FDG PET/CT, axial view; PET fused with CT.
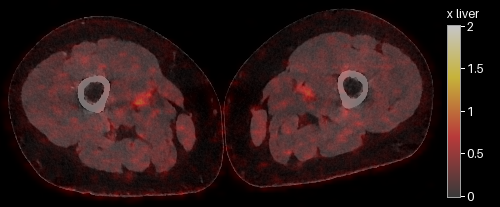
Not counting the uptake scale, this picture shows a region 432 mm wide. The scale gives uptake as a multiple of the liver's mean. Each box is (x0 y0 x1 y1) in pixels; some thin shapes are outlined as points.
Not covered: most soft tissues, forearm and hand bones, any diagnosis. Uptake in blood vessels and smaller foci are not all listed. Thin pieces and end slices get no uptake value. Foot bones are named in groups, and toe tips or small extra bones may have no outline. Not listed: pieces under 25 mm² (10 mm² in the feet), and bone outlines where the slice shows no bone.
Thighs.
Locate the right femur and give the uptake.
At (77 73 110 112); about 0.1 x liver.
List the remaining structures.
Left femur: (337 69 368 108); about 0.1 x liver